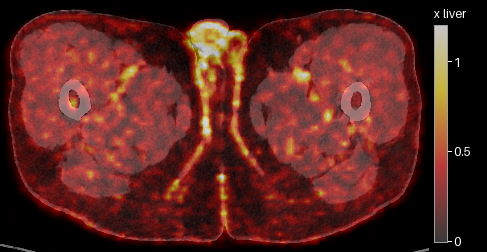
[18F]FDG PET/CT, axial view; PET fused with CT.
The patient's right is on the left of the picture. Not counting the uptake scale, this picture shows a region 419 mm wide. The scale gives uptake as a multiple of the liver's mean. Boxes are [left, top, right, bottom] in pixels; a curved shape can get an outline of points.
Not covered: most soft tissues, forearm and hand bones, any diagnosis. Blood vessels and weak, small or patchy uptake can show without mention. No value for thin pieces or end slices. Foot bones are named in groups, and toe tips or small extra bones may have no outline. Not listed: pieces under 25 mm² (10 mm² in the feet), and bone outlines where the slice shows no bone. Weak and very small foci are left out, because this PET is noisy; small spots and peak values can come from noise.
Thighs.
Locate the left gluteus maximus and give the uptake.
At [323, 149, 372, 198]; about 0.3 x liver.
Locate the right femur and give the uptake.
At [58, 78, 90, 120]; about 0.3 x liver.
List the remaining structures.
Left femur: [341, 81, 371, 121]; about 0.2 x liver
Right gluteus maximus: [68, 154, 121, 192]; about 0.3 x liver
Increased uptake between the thighs covers [187, 22, 243, 87] (peak above the display maximum of 1.2 x liver). A focus of increased uptake lies between the thighs, at [201, 116, 210, 135]; peak above the display maximum of 1.2 x liver.